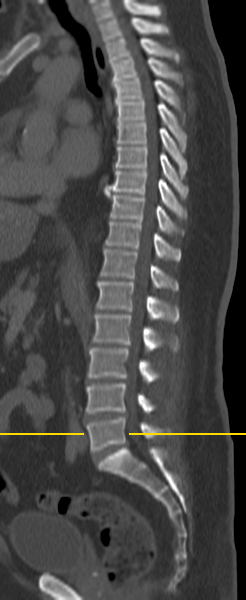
Sagittal CT along the spine; the yellow line, broken over the vertebra, marks the level of the next picture.
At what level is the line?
The line runs through the body of L5.
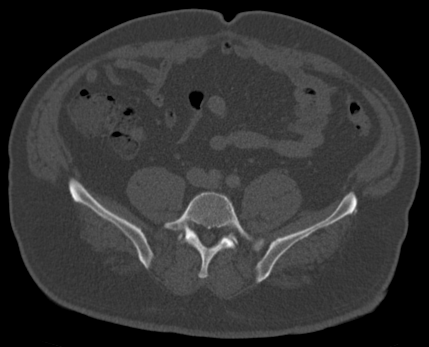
Transverse CT slice, bone window.
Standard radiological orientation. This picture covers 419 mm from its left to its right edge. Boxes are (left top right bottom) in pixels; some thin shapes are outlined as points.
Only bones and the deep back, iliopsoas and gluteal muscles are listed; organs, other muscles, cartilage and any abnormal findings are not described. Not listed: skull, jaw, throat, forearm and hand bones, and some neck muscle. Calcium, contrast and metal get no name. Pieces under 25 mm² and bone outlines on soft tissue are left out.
The L5 vertebra is at outline 202,193 225,196 248,236 243,237 231,223 206,227 185,220 185,226 206,248 214,247 223,238 233,242 234,247 218,250 208,261 205,277 198,275 202,269 202,255 196,247 183,241 185,228 165,226 176,221 189,202. Left iliac bone at outline 349,191 356,196 356,212 292,244 276,259 267,277 255,281 255,265 274,239 304,230 327,218. The right iliac bone is at outline 71,178 76,179 103,207 140,228 153,253 148,269 141,263 137,248 127,235 90,207 72,198 68,186. The sacrum is at (252 238 264 250). The left paraspinal muscles are at (212 255 250 295). The right paraspinal muscles are at (158 242 199 291). The left gluteus maximus is at (292 279 302 283). Left gluteus medius at (277 218 354 269). Right gluteus medius: (74 207 133 254). Left iliopsoas muscle: (242 173 333 234). Right psoas muscle: (128 168 184 218). Right iliacus muscle: (98 196 137 221).